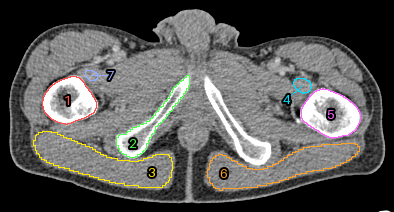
CT, axial slice, soft-tissue window.
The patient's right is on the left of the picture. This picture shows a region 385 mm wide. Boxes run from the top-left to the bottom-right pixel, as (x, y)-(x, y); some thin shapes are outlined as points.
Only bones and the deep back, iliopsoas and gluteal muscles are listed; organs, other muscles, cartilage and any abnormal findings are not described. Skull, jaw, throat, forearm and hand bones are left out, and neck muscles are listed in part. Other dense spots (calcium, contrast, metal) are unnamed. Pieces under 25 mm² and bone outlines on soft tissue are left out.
Pelvic level.
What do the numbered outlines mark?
1: right femur
2: right inferior pubic (ischiopubic) ramus and ischium
3: right gluteus maximus
4: left iliopsoas
5: left femur
6: left gluteus maximus
7: right iliopsoas
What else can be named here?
Left inferior pubic (ischiopubic) ramus and ischium: outline (204, 74) (214, 84) (238, 126) (249, 137) (269, 144) (269, 156) (265, 162) (258, 165) (238, 153) (207, 96)